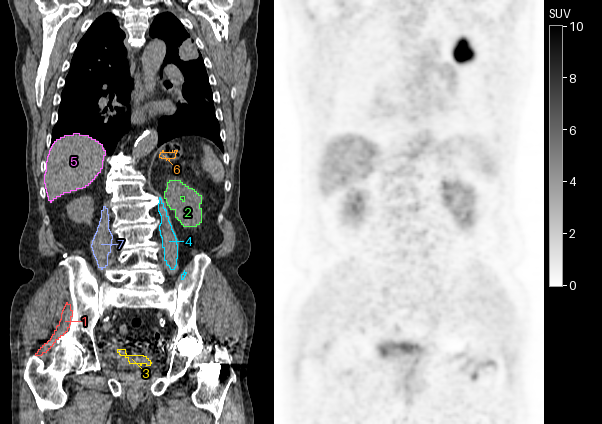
PET/CT with FDG, coronal slice; CT on the left, PET in inverted gray scale on the right.
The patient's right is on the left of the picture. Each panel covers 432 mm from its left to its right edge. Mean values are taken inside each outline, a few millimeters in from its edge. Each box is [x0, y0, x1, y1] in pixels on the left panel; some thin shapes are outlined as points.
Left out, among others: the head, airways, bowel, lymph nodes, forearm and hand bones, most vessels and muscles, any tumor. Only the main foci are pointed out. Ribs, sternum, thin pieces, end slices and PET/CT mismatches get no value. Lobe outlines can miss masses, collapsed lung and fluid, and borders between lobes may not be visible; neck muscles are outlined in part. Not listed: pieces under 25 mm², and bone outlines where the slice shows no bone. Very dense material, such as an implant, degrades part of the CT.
The plane lies in the back part of the trunk.
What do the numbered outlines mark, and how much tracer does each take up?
1: right gluteus minimus, SUVmean about 1.1
2: left kidney, SUVmean about 3.3, above the liver
3: urinary bladder, peak SUV 3.9 in this picture
4: left iliopsoas, SUVmean about 0.8
5: liver, SUVmean about 2.6
6: stomach
7: right psoas, SUVmean about 0.8
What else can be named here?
Right kidney: [66, 195, 93, 222]; SUVmean about 3.5, above the liver
Left lower lobe: [157, 84, 222, 151] and [162, 64, 165, 67]; SUVmean about 0.6, well below the liver
Right lower lobe: [51, 64, 132, 153] and [115, 107, 119, 110]; SUVmean about 0.7, well below the liver
Right middle lobe: [60, 98, 67, 102]
Left upper lobe: outline 162,13 173,15 182,24 184,31 189,36 184,37 177,47 177,57 180,61 194,62 199,57 199,53 201,54 212,100 203,95 198,85 184,83 183,71 174,63 164,63 164,56 167,53 167,45 164,39 150,37 150,26 155,17; SUVmean about 0.7, well below the liver
Right upper lobe: [61, 13, 127, 97]; SUVmean about 0.6, well below the liver
Spleen: [202, 144, 223, 181]; SUVmean about 2.0, below the liver
Aorta: [142, 39, 166, 91] and [132, 129, 157, 158]; SUVmean about 2.3, similar to the liver
Pulmonary artery: [166, 68, 182, 83]; SUVmean about 2.5, similar to the liver
Left gluteus medius: [202, 266, 241, 339]; SUVmean about 1.2
Right gluteus medius: [22, 268, 63, 357]; SUVmean about 1.1
Left gluteus minimus: [197, 311, 209, 337]
Left hip bone: outline 197,253 205,253 210,259 194,304 194,324 198,335 201,336 201,350 192,358 183,374 174,380 170,380 160,395 153,395 150,389 152,381 159,377 161,379 166,377 169,370 170,347 179,329 174,320 174,308 178,291 180,285 181,291 185,291 187,287 188,289 191,286 194,280 192,272; SUVmean about 0.8
Right ilium and acetabulum: [57, 255, 99, 370]; SUVmean about 0.9
Right inferior pubic (ischiopubic) ramus: [108, 379, 121, 395]; SUVmean about 0.8
Sacrum: [101, 287, 175, 312]; SUVmean about 1.2
Left clavicle: [182, 0, 189, 1]
Right clavicle: [75, 0, 89, 5]
Left femur: [192, 347, 235, 423]; SUVmean about 1.0
Right femur: [24, 343, 82, 412]; SUVmean about 0.6
Left humerus: [211, 0, 233, 12]; SUVmean about 0.5
Right humerus: [34, 0, 58, 14]; SUVmean about 0.6
Left scapula: [188, 0, 227, 42] and [232, 88, 234, 95]; SUVmean about 1.0
Right scapula: outline 74,0 80,4 81,10 73,18 67,18 56,30 42,83 41,102 38,106 35,95 35,81 43,50 43,15 52,15 59,7 60,2 68,4; SUVmean about 1.1
Vertebrae (parts of 11 levels): outline 109,0 128,0 128,5 132,8 145,8 147,10 124,10 127,7 126,5 122,5 121,3 112,3 and [143, 0, 161, 5] and [124, 11, 147, 27] and [128, 28, 145, 42] and [132, 41, 141, 46] and [122, 156, 128, 157] and [119, 159, 142, 177] and [111, 182, 149, 200] and [112, 201, 154, 226] and [115, 223, 157, 247] and [119, 248, 156, 267] and [106, 270, 163, 288]; SUVmean about 1.7
Right ribs: [103, 0, 105, 3] and [114, 9, 122, 16] and [81, 21, 90, 31] and [70, 43, 75, 52] and [62, 62, 67, 70] and [57, 79, 63, 87] and [53, 96, 59, 104] and [51, 113, 56, 123] and [46, 133, 50, 147] and [40, 161, 44, 170] and [40, 188, 44, 198] and [43, 216, 48, 222]
Left ribs: [164, 0, 171, 5] and [149, 9, 157, 16] and [181, 21, 191, 27] and [195, 39, 202, 48] and [204, 58, 210, 67] and [209, 75, 215, 85] and [213, 92, 219, 102] and [216, 109, 221, 121] and [220, 129, 224, 140] and [224, 154, 227, 162] and [226, 180, 229, 190] and [218, 214, 221, 220]
On PET there is increased uptake at [105, 343, 144, 355], in or next to the urinary bladder (peak SUV 6.2 in this picture). Increased uptake in or close to the left kidney lies at [169, 182, 175, 188], [170, 195, 177, 202] and [189, 212, 194, 220]; highest among them: peak SUV 4.9 in this picture. On PET there is increased uptake at [77, 203, 84, 213] and [82, 195, 86, 202], in or next to the right kidney (highest among them: peak SUV 5.1 in this picture).
There is a focus of increased uptake in the left lung field, in or next to the left upper lobe (peak over SUV 10, where the scale ends), at [178, 36, 200, 63].